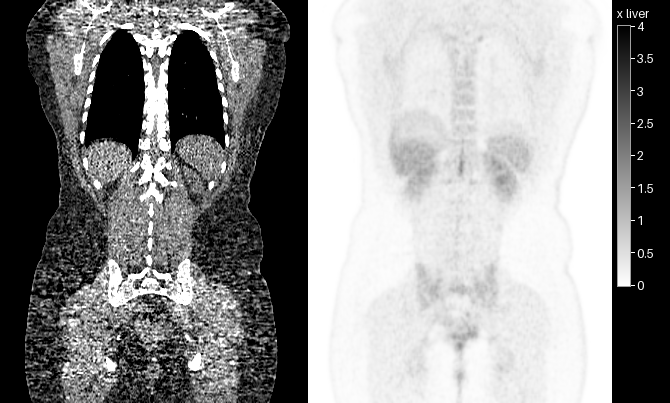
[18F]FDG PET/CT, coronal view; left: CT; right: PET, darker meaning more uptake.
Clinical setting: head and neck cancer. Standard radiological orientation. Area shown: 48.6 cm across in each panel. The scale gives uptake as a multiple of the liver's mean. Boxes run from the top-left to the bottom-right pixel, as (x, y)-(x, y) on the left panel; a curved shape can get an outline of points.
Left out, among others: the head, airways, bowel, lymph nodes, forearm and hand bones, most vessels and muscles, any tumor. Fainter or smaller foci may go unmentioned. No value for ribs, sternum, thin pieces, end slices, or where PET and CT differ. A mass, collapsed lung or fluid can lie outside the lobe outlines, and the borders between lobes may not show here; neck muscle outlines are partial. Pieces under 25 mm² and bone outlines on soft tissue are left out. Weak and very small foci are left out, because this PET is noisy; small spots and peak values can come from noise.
The plane lies in the back part of the trunk.
Anatomy and uptake:
- Left kidney: (186, 170)-(201, 191)
- Liver: (87, 144)-(129, 182); mean uptake on this slice 1.1 times the whole liver's mean
- Left lower lobe: (167, 44)-(223, 150); mean uptake 0.3 times the liver's
- Right lower lobe: (84, 56)-(142, 157); mean uptake 0.4 times the liver's
- Left upper lobe: outline (186, 32) (192, 32) (197, 37) (197, 40) (208, 54) (210, 61) (204, 59) (199, 53) (187, 49) (182, 44) (174, 43) (176, 38) (181, 37)
- Right upper lobe: (95, 31)-(138, 74); mean uptake 0.3 times the liver's
- Spleen: (177, 136)-(222, 181); mean uptake 0.9 times the liver's
- Left deep back muscles: (153, 188)-(189, 266) and (159, 4)-(175, 34); mean uptake 0.3 times the liver's
- Right deep back muscles: (109, 186)-(147, 270) and (135, 4)-(153, 37); mean uptake 0.3 times the liver's
- Left gluteus maximus: (195, 281)-(238, 402); mean uptake 0.3 times the liver's
- Right gluteus maximus: (62, 284)-(109, 402); mean uptake 0.3 times the liver's
- Left gluteus medius: (192, 264)-(207, 291); mean uptake 0.3 times the liver's
- Right gluteus medius: (93, 265)-(108, 304); mean uptake 0.3 times the liver's
- Left ilium: (177, 258)-(191, 304); mean uptake 0.8 times the liver's
- Left ischium: (188, 352)-(200, 370); mean uptake 0.5 times the liver's
- Right ilium: (108, 259)-(121, 307); mean uptake 0.8 times the liver's
- Right ischium: (106, 358)-(115, 370)
- Sacrum: (118, 268)-(180, 302); mean uptake 0.9 times the liver's
- Left scapula: outline (226, 3) (232, 3) (232, 6) (220, 16) (218, 22) (224, 31) (230, 55) (237, 64) (237, 78) (235, 81) (231, 74) (231, 59) (223, 32) (214, 19) (204, 15) (202, 11) (203, 9) (210, 13) (218, 12); mean uptake 0.4 times the liver's
- Right scapula: outline (79, 0) (86, 0) (88, 5) (93, 9) (101, 9) (107, 4) (110, 4) (106, 11) (95, 16) (86, 31) (92, 15) and (74, 42)-(83, 74); mean uptake 0.5 times the liver's
- Vertebrae (parts of 17 levels): (153, 9)-(156, 15) and (154, 22)-(156, 27) and (152, 29)-(160, 37) and (140, 35)-(171, 49) and (145, 48)-(152, 56) and (159, 48)-(164, 56) and (147, 63)-(150, 77) and (159, 63)-(163, 77) and (147, 79)-(165, 91) and (145, 94)-(165, 106) and (147, 108)-(165, 121) and (146, 123)-(152, 132) and (156, 123)-(164, 135) and (143, 139)-(149, 148) and (159, 139)-(164, 150) and (141, 154)-(164, 181) and (161, 174)-(167, 185) and (139, 177)-(143, 184) and (170, 182)-(174, 185) and (146, 183)-(158, 198) and (159, 195)-(161, 201) and (140, 196)-(142, 200) and (148, 204)-(152, 216) and (148, 223)-(151, 233) and (147, 237)-(150, 248) and (147, 255)-(150, 264); mean uptake 0.7 times the liver's
- Right ribs: (121, 23)-(132, 28) and (100, 31)-(113, 43) and (134, 34)-(139, 41) and (140, 47)-(144, 53) and (93, 56)-(99, 66) and (143, 60)-(146, 71) and (89, 72)-(94, 81) and (144, 75)-(147, 84) and (87, 85)-(92, 93) and (145, 89)-(146, 97) and (85, 98)-(89, 106) and (143, 106)-(145, 112) and (82, 113)-(86, 122) and (142, 120)-(145, 128) and (80, 132)-(83, 141) and (139, 139)-(142, 148) and (84, 157)-(86, 169) and (132, 163)-(139, 170) and (94, 180)-(99, 187)
- Left ribs: outline (180, 23) (188, 23) (189, 25) (196, 26) (206, 35) (208, 40) (197, 31) (194, 31) (193, 28) (179, 27) and (170, 34)-(175, 40) and (166, 47)-(169, 55) and (211, 51)-(215, 59) and (164, 59)-(167, 69) and (215, 69)-(221, 78) and (165, 75)-(166, 83) and (218, 84)-(222, 91) and (222, 97)-(226, 106) and (223, 113)-(226, 122) and (166, 123)-(167, 129) and (225, 135)-(227, 146) and (165, 141)-(169, 150) and (222, 163)-(224, 172) and (166, 163)-(170, 168) and (209, 180)-(212, 188)